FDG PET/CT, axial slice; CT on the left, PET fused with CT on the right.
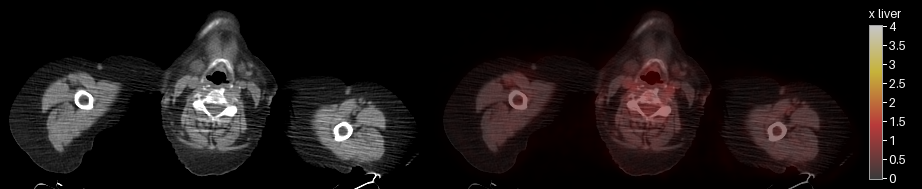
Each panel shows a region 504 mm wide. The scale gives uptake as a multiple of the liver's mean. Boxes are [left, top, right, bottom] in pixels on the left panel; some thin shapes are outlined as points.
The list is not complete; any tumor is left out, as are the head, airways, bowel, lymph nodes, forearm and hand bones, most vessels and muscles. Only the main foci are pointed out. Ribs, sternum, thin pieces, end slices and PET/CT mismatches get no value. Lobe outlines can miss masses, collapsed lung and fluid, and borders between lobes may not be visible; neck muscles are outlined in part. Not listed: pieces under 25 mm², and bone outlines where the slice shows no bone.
The slice passes through the middle of the neck.
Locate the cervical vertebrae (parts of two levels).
Outline 210,92 221,93 227,101 236,99 230,105 225,105 223,102 204,101 202,104 205,110 212,117 217,116 217,120 211,120 205,111 193,105 198,99 196,94 206,95 and [225, 107, 235, 109] and [222, 109, 235, 115].
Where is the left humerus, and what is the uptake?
At [334, 122, 352, 140]; mean uptake 0.4 times the liver's.
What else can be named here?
Right humerus: [74, 90, 92, 109]; mean uptake 0.4 times the liver's